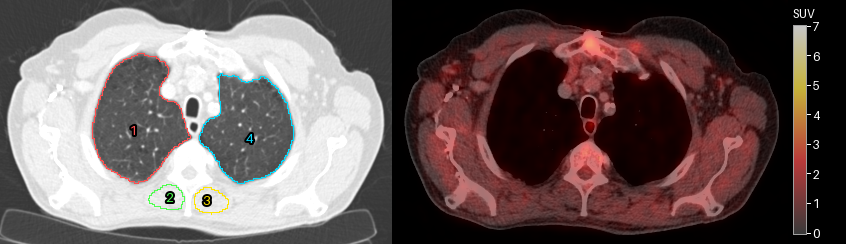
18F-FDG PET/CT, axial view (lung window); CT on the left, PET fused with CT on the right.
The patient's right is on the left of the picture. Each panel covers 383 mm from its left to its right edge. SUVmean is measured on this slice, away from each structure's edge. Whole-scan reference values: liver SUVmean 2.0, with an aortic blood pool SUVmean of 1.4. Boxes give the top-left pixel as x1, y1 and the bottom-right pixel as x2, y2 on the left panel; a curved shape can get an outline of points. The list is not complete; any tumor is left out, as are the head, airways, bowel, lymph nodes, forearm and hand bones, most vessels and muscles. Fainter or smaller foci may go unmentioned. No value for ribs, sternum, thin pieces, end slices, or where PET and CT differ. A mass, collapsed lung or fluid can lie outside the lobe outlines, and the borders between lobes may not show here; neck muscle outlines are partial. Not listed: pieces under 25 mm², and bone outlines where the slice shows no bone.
The slice passes through the chest.
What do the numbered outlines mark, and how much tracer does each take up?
1: right upper lobe, SUVmean 0.4, well below the liver
2: right deep back muscles, SUVmean 0.8
3: left deep back muscles, SUVmean 1.1
4: left upper lobe, SUVmean 0.4, well below the liver
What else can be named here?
Left scapula: outline 341,136 345,144 333,151 327,170 314,187 318,200 326,207 324,211 312,215 303,204 289,202 277,212 282,199 298,195 310,186 328,162 328,139; SUVmean 1.3
Right scapula: outline 41,125 59,130 57,158 73,179 96,195 98,213 77,192 57,208 50,203 50,197 61,188 63,181 50,144 40,134; SUVmean 1.4
Sternum: x1=167 y1=31 x2=229 y2=64
Vertebra: x1=168 y1=142 x2=211 y2=215; SUVmean 2.0
Right ribs: x1=111 y1=45 x2=134 y2=64 and outline 82,136 85,136 90,142 107,178 98,174 89,161 83,146
Left ribs: x1=266 y1=64 x2=288 y2=98 and outline 296,155 295,163 290,171 281,180 265,186 271,176 288,159 and x1=209 y1=157 x2=212 y2=165